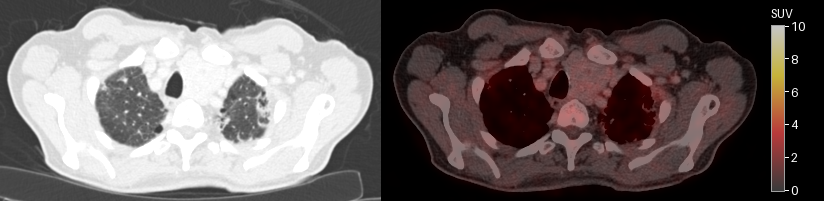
FDG PET/CT, axial slice (lung window); left: CT; right: fused PET/CT.
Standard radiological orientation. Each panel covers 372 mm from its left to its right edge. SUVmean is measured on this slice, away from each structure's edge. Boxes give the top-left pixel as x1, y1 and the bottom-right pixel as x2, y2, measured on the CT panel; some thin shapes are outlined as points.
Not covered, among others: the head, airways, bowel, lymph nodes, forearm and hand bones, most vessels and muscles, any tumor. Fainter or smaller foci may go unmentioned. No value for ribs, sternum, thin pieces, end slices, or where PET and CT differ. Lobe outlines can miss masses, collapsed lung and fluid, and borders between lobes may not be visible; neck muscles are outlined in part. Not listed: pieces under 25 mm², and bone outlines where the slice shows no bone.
Chest.
The left upper lobe is at x1=218 y1=75 x2=269 y2=141, SUVmean 0.9. Right upper lobe x1=95 y1=67 x2=166 y2=146: SUVmean 0.8. Left deep back muscles, x1=192 y1=147 x2=222 y2=167, SUVmean 0.6. Right deep back muscles, x1=153 y1=147 x2=180 y2=167, SUVmean 0.5. Left clavicle, x1=203 y1=45 x2=230 y2=64, SUVmean 1.0. Right clavicle, x1=154 y1=38 x2=178 y2=57, SUVmean 1.2. The left scapula is at outline 321,95 330,96 334,104 330,113 318,123 305,169 293,171 302,150 292,148 292,144 280,147 260,164 245,167 251,158 260,157 298,137 308,111, SUVmean 0.7. The right scapula is at outline 49,93 64,101 62,119 69,135 75,142 85,143 84,149 78,153 77,168 64,161 67,145 59,127 57,111 45,100 and x1=87 y1=146 x2=113 y2=176, SUVmean 0.7. Vertebrae (parts of two levels), x1=173 y1=99 x2=203 y2=126 and x1=169 y1=130 x2=177 y2=135 and outline 178,133 186,141 196,135 205,135 205,138 189,153 186,169 183,167 180,145 167,138 169,135 174,136 and x1=155 y1=142 x2=168 y2=152 and x1=209 y1=142 x2=219 y2=150, SUVmean 1.6. Right ribs at x1=120 y1=50 x2=143 y2=67 and x1=87 y1=79 x2=98 y2=103 and x1=96 y1=131 x2=111 y2=147 and x1=132 y1=132 x2=166 y2=156. The left ribs are at x1=246 y1=68 x2=266 y2=84 and x1=275 y1=102 x2=283 y2=121 and x1=255 y1=139 x2=268 y2=147 and x1=219 y1=141 x2=227 y2=150.